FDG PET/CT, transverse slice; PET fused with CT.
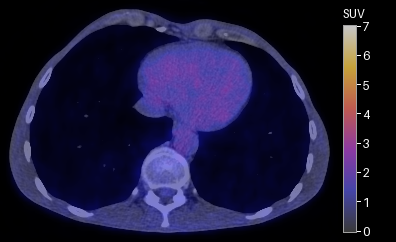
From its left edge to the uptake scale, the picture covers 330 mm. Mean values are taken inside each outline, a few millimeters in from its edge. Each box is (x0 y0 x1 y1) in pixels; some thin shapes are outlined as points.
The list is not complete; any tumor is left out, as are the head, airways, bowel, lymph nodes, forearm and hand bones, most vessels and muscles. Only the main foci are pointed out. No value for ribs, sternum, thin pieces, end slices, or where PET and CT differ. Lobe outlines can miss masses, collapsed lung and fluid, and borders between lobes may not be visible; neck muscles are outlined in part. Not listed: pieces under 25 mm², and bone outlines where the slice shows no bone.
The slice passes through the chest.
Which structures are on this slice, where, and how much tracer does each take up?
Structures:
Left lower lobe: (191 88 308 211); SUVmean 0.5
Right lower lobe: (31 79 171 207); SUVmean 0.4
Right middle lobe: (46 25 174 86); SUVmean 0.3
Left upper lobe: (229 42 293 92); SUVmean 0.3
Myocardium: outline 232,55 243,56 254,71 253,94 247,106 233,121 223,126 203,127 191,123 178,106 181,96 211,65; SUVmean 1.7
Right atrium: (141 78 163 98)
Left ventricle: (194 61 248 117); SUVmean 1.9
Right ventricle: (148 44 234 98); SUVmean 1.8
Aorta: (174 130 199 154); SUVmean 1.8
Inferior vena cava: (134 98 163 117); SUVmean 1.3
Left deep back muscles: (172 205 231 229); SUVmean 0.9
Right deep back muscles: (108 205 160 227); SUVmean 0.9
Vertebrae (parts of two levels): (143 148 188 200) and (146 182 159 201) and (148 201 182 226)
Right ribs: (40 68 51 86) and (26 105 34 121) and (24 141 30 160) and (35 178 50 198) and (67 205 91 215)
Left ribs: (291 75 304 98) and (309 121 316 138) and (306 153 311 172) and (289 182 302 200) and (246 207 271 218)